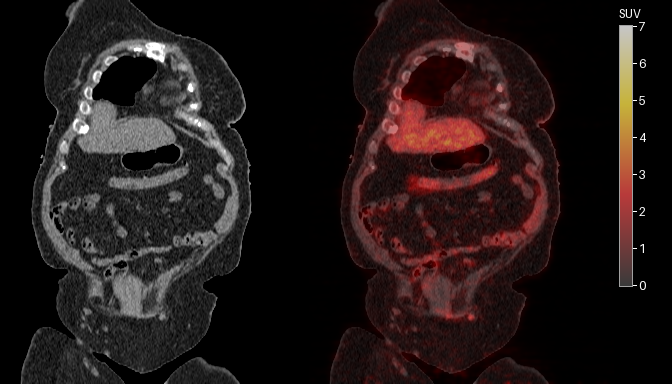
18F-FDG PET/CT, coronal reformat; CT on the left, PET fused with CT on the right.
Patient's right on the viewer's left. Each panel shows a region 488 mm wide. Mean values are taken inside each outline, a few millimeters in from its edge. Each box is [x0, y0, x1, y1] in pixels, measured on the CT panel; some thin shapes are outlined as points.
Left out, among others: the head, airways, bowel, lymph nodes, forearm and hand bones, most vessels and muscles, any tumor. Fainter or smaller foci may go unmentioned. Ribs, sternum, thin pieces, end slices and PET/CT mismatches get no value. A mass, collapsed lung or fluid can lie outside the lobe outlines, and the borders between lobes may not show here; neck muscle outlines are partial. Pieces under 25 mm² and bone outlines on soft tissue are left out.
The plane lies in the front part of the trunk.
| Structure | Location | Uptake |
|---|---|---|
| liver | [77, 101, 175, 153] | mean SUV 2.6 |
| middle lobe of the right lung | [93, 82, 142, 104] | mean SUV 0.7, well below the liver |
| upper lobe of the right lung | [101, 58, 155, 83] | mean SUV 0.6, well below the liver |
| stomach with its contents | [120, 142, 183, 169] | mean SUV 0.6, well below the liver |
| sternum | [145, 41, 164, 61] | - |
| right ribs | [105, 58, 116, 65] and [93, 71, 100, 81] and [84, 88, 91, 98] and [80, 103, 89, 113] and [74, 120, 83, 130] | - |